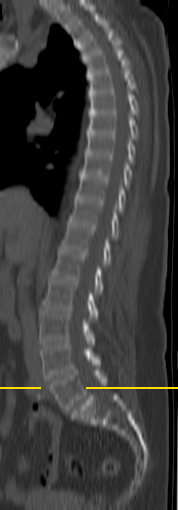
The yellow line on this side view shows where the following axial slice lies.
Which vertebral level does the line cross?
The line crosses the L5 vertebral body.
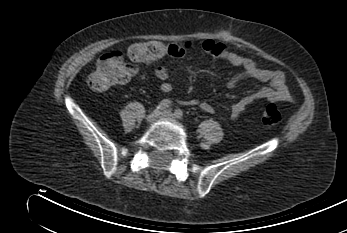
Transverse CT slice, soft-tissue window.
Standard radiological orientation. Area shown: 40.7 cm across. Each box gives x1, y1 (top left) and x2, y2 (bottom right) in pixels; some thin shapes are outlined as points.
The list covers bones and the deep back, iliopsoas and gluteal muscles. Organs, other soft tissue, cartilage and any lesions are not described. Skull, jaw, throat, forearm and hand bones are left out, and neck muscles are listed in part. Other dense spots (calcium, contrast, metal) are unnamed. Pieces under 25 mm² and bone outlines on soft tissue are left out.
| Structure | Location |
|---|---|
| L5 | x1=139 y1=122 x2=188 y2=155 and x1=171 y1=166 x2=179 y2=177 and x1=136 y1=161 x2=146 y2=170 |
| left iliac bone | outline 275,139 277,144 273,149 227,167 216,176 208,191 200,195 198,183 203,170 238,158 |
| right iliac bone | outline 66,97 113,144 115,170 108,177 102,167 101,152 95,138 69,111 |
| sacrum | x1=193 y1=165 x2=199 y2=171 and x1=122 y1=149 x2=126 y2=154 |
| left paraspinal muscles | x1=160 y1=178 x2=194 y2=198 |
| right paraspinal muscles | x1=118 y1=165 x2=151 y2=189 |
| left gluteus medius | outline 256,156 266,156 267,160 226,181 216,182 230,167 |
| right gluteus medius | outline 74,120 82,124 91,134 98,149 97,156 92,153 85,143 74,125 |
| left psoas muscle | x1=197 y1=121 x2=221 y2=145 |
| right psoas muscle | x1=121 y1=103 x2=144 y2=129 |